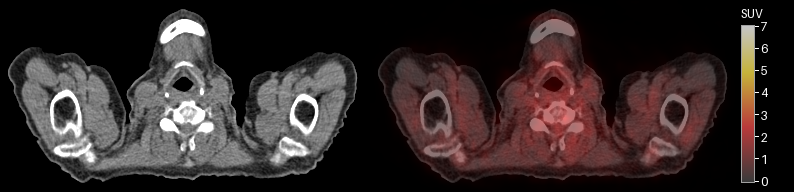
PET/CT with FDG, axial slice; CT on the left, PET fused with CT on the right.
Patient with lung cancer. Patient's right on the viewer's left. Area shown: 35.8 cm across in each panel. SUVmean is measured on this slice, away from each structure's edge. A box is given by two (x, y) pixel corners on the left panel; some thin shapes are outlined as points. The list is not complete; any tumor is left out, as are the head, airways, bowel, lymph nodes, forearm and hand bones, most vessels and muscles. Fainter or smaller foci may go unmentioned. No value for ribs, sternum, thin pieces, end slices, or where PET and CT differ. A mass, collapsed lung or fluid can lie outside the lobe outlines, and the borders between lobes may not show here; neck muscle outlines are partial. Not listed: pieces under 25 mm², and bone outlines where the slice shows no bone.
Level of the middle cervical spine.
The left paraspinal muscles (part) are at (194, 138)-(210, 157), mean SUV 1.5. Right paraspinal muscles (part), (154, 139)-(175, 157), mean SUV 1.0. Right clavicle: (85, 147)-(94, 161). Left humerus (290, 93)-(317, 135): mean SUV 0.4. Right humerus, (50, 89)-(82, 137), mean SUV 0.3. Left scapula (281, 138)-(307, 155): mean SUV 0.7. Right scapula, (55, 135)-(89, 156), mean SUV 0.8. Cervical vertebrae (parts of two levels) (165, 101)-(212, 123) and (160, 118)-(176, 130) and (200, 122)-(212, 127) and (199, 127)-(212, 132) and (188, 136)-(193, 149) and (180, 144)-(186, 149): mean SUV 1.6.